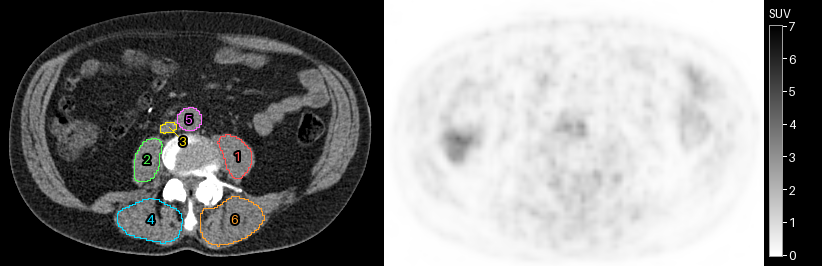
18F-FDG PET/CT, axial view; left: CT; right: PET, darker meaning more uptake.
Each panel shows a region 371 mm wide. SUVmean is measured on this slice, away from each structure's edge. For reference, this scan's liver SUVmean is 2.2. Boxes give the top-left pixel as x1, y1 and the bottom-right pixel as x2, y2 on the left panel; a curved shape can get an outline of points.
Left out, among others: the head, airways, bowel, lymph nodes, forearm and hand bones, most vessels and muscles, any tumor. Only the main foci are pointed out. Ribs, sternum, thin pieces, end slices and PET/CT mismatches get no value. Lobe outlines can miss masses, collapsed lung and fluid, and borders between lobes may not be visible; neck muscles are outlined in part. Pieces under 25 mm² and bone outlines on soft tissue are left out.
Abdominal level.
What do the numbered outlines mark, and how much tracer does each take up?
1: left psoas, SUVmean 0.8
2: right psoas, SUVmean 0.7
3: inferior vena cava
4: right deep back muscles, SUVmean 0.8
5: aorta, SUVmean 1.4, below the liver
6: left deep back muscles, SUVmean 0.8
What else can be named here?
Vertebrae (parts of two levels): x1=162 y1=136 x2=190 y2=167 and outline 211,164 218,165 218,170 213,173 215,178 241,190 237,192 230,187 223,187 221,198 212,203 214,195 211,188 200,186 206,176 189,172 and x1=163 y1=179 x2=181 y2=200 and x1=169 y1=185 x2=185 y2=200 and x1=197 y1=187 x2=211 y2=204 and x1=185 y1=204 x2=196 y2=227; SUVmean 1.2